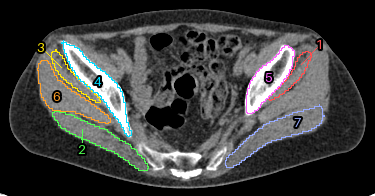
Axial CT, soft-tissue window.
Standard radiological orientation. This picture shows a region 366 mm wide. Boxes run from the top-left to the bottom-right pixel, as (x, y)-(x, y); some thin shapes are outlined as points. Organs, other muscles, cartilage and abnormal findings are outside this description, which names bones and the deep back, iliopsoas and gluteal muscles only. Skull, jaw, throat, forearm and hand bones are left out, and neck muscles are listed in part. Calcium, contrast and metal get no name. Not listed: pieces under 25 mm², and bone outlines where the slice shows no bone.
Pelvis.
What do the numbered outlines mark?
1: left gluteus minimus
2: right gluteus maximus
3: right gluteus minimus
4: right ilium
5: left ilium
6: right gluteus medius
7: left gluteus maximus
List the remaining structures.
Sacrum: (140, 145)-(202, 178) and (207, 148)-(226, 170)
Left gluteus medius: (260, 54)-(325, 119)
Left iliopsoas: outline (285, 34) (296, 35) (296, 40) (282, 45) (253, 73) (243, 68) (246, 55)
Right iliopsoas: outline (71, 40) (80, 41) (105, 54) (119, 55) (122, 73) (116, 79) (109, 76)